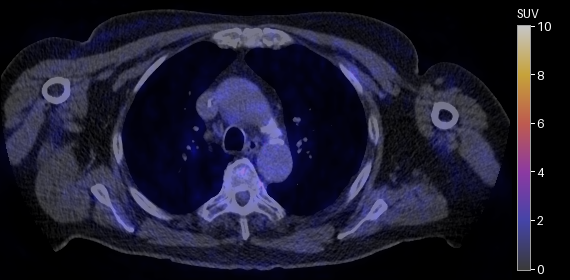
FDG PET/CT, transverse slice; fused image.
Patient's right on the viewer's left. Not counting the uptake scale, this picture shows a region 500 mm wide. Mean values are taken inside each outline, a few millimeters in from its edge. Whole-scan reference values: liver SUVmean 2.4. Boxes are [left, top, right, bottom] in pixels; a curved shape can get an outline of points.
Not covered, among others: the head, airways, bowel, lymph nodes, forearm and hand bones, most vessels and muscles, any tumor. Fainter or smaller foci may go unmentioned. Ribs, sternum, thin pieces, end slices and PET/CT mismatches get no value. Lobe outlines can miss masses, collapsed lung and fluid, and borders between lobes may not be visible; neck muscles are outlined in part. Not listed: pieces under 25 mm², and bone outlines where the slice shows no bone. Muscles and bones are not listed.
The slice passes through the chest.
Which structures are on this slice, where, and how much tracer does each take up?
On this slice:
- Left lower lobe: [268, 169, 350, 212]; SUVmean 0.5, well below the liver
- Right lower lobe: outline 220,179 220,188 216,194 194,208 183,211 192,199
- Left upper lobe: [246, 46, 365, 175]; SUVmean 0.4, well below the liver
- Right upper lobe: [123, 42, 233, 212]; SUVmean 0.5, well below the liver
- Aorta: [218, 78, 271, 125] and [257, 142, 291, 182]; SUVmean 1.5, below the liver